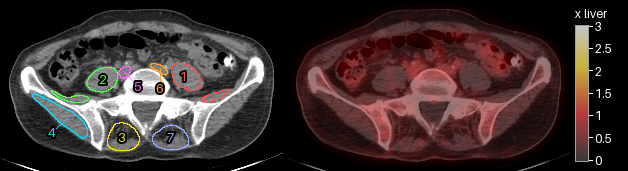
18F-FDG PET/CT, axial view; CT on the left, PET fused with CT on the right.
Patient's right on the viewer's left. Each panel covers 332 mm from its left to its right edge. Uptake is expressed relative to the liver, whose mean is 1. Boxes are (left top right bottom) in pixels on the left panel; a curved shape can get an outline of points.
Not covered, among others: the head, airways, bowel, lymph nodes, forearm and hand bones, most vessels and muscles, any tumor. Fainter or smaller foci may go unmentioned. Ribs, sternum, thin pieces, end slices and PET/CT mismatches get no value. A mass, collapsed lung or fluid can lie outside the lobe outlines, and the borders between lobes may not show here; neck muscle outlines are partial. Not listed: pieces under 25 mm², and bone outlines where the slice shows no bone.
Pelvic level.
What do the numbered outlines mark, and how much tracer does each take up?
1: left psoas and iliacus, mean uptake 0.2 times the liver's
2: right psoas and iliacus, mean uptake 0.3 times the liver's
3: right deep back muscles, mean uptake 0.3 times the liver's
4: right gluteus medius, mean uptake 0.3 times the liver's
5: right iliac vein
6: left iliac vein
7: left deep back muscles, mean uptake 0.3 times the liver's
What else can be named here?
Left iliac artery: (165 61 172 68)
Right iliac artery: (125 60 131 65)
Left gluteus medius: outline 251,85 254,85 254,89 246,102 222,127 209,133 207,128 212,115; mean uptake 0.3 times the liver's
Left ilium: outline 255,57 262,64 261,81 255,81 215,108 207,119 203,138 196,143 191,131 195,105 198,102 220,101 235,91 246,75 250,60; mean uptake 0.6 times the liver's
Right ilium: outline 27,67 33,69 38,81 47,91 62,101 79,106 90,101 95,102 103,125 100,149 91,142 89,127 75,110 42,93 25,90 21,73; mean uptake 0.7 times the liver's
Sacrum: outline 127,91 139,95 163,95 187,100 193,103 193,108 175,116 162,113 153,123 162,102 134,100 130,108 137,121 143,127 146,126 143,133 126,113 112,115 97,106 98,101 123,95; mean uptake 0.5 times the liver's
Vertebra: (124 69 169 92); mean uptake 0.7 times the liver's